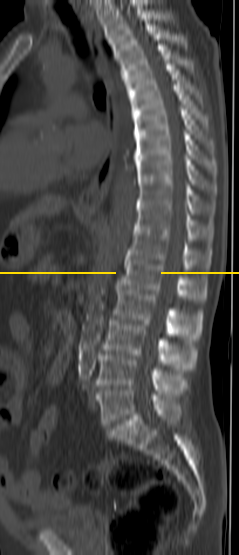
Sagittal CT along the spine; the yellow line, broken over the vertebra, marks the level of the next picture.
Level: L1.
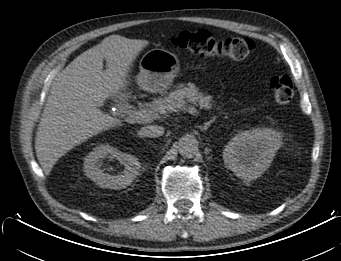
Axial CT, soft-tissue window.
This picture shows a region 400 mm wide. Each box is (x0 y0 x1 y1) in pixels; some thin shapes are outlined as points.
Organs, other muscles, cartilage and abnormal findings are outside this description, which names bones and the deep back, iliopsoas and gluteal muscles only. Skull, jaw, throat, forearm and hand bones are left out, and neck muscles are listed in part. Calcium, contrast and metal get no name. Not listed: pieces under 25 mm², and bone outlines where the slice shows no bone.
[{"structure": "L1 vertebra", "location": "(162 166 203 222)"}, {"structure": "left 9th rib", "location": "(306 108 310 112)"}, {"structure": "left 10th rib", "location": "(313 146 318 158)"}, {"structure": "left 11th rib", "location": "(271 205 284 214)"}, {"structure": "left 12th rib", "location": "(223 212 240 217)"}, {"structure": "right 10th rib", "location": "(31 162 41 176)"}, {"structure": "right 11th rib", "location": "(80 213 94 220)"}, {"structure": "right 12th rib", "location": "(132 216 145 220)"}, {"structure": "left deep back muscles", "location": "(191 213 252 239)"}, {"structure": "right deep back muscles", "location": "(118 218 179 239)"}]